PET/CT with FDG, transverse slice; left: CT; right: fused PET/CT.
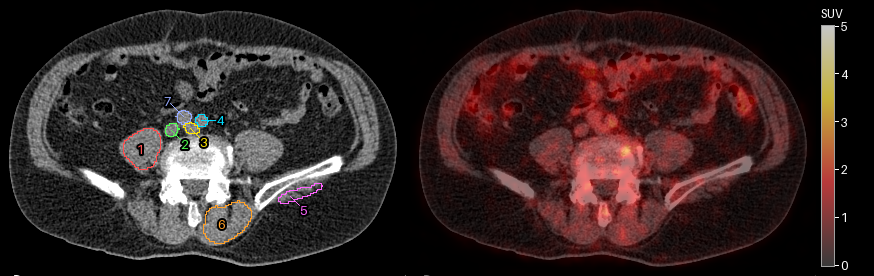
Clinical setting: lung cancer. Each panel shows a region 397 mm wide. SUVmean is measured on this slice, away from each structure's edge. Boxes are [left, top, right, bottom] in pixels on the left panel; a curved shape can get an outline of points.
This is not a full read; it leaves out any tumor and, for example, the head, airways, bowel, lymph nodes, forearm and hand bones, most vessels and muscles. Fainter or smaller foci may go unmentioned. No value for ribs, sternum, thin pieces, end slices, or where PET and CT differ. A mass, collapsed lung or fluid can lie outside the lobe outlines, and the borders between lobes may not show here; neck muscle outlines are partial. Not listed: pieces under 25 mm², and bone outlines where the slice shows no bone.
Level of the iliac crests.
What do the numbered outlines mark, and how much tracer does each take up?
1: right psoas, SUVmean 0.8
2: right common iliac vein
3: left common iliac vein
4: left common iliac artery
5: left gluteus medius
6: left deep back muscles, SUVmean 1.0
7: right common iliac artery
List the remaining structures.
Right deep back muscles: [129, 199, 185, 241]; SUVmean 0.8
Left psoas: [235, 130, 279, 169]; SUVmean 0.8
Left ilium: outline 334,156 342,157 341,167 336,172 294,182 278,192 262,209 255,207 255,196 266,183 307,170; SUVmean 0.9
Right ilium: outline 80,168 116,183 125,195 123,198 117,198 95,186 83,175
Vertebrae (parts of two levels): [160, 142, 231, 199] and [237, 179, 250, 184] and [168, 191, 187, 204] and [206, 191, 224, 203] and [188, 202, 200, 226]; SUVmean 1.5